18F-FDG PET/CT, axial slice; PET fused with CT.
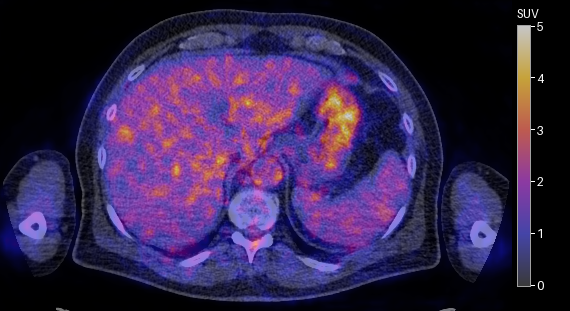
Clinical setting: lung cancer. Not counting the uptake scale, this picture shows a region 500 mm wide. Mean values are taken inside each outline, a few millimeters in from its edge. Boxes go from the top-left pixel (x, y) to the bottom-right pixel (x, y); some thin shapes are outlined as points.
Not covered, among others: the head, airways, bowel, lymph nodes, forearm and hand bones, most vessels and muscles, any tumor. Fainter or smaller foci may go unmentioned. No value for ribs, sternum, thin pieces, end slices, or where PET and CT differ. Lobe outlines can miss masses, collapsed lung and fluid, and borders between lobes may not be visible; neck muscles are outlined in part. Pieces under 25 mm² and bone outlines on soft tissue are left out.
The slice passes through the abdomen.
Liver (106, 52) to (330, 248): SUVmean about 2.0. Left lower lobe at (294, 234) to (317, 253). Right lower lobe: (189, 237) to (211, 251). The spleen is at (291, 151) to (407, 244), SUVmean about 1.7, similar to the liver. Stomach, (275, 86) to (357, 184), SUVmean about 2.4; within 1 cm of its outline or inside it: peak over SUV 5, where the scale ends. Aorta (251, 157) to (282, 187): SUVmean about 2.0, similar to the liver. Inferior vena cava at (228, 145) to (237, 153). Left deep back muscles (255, 249) to (316, 284): SUVmean about 0.8. Right deep back muscles (188, 246) to (245, 281): SUVmean about 0.7. Left humerus (470, 220) to (495, 247): SUVmean about 0.9. Right humerus (19, 211) to (45, 239): SUVmean about 1.3. The vertebrae (parts of two levels) are at outline (241, 195) (237, 203) (237, 214) (240, 217) (245, 215) (249, 218) (267, 220) (273, 211) (274, 219) (268, 227) (260, 228) (256, 224) (238, 227) (232, 221) (229, 211) (232, 203) and (232, 232) to (242, 236) and (263, 234) to (270, 238) and outline (232, 237) (238, 239) (242, 237) (249, 242) (271, 239) (271, 244) (258, 248) (249, 262) (248, 252) (244, 246) (235, 242). Right ribs: (129, 65) to (143, 79) and (107, 105) to (116, 119) and (98, 146) to (105, 167) and (107, 205) to (130, 236) and (180, 251) to (210, 265). Left ribs: (378, 71) to (396, 90) and (403, 112) to (413, 131) and (408, 154) to (414, 174) and (385, 206) to (405, 236) and (299, 257) to (339, 270).